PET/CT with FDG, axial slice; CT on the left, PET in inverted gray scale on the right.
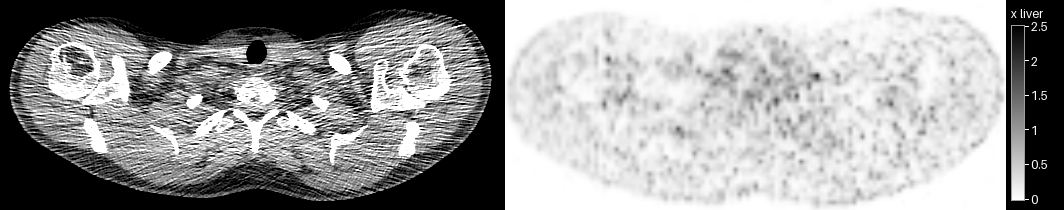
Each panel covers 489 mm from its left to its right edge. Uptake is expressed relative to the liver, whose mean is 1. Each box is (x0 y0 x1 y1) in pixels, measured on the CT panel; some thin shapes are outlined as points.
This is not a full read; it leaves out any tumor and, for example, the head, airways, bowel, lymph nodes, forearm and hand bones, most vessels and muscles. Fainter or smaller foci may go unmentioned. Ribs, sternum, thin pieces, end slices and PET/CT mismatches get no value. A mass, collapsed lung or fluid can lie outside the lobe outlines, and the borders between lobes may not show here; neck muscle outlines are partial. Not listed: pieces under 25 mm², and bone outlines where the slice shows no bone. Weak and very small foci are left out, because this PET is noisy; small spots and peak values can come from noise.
The slice passes through the thoracic inlet.
On this slice:
Left thyroid lobe: (267 44 280 62)
Right thyroid lobe: (231 47 245 63)
Left deep back muscles: (262 124 292 156); mean uptake 0.3 times the liver's
Right deep back muscles: (219 124 249 155); mean uptake 0.2 times the liver's
Left clavicle: (329 53 351 75); mean uptake 0.3 times the liver's
Right clavicle: (148 51 171 75); mean uptake 0.3 times the liver's
Left humerus: (398 44 450 101); mean uptake 0.2 times the liver's
Right humerus: (48 42 100 99); mean uptake 0.2 times the liver's
Left scapula: (371 60 426 112) and (398 120 421 156) and (346 135 356 140) and (338 140 348 145); mean uptake 0.5 times the liver's
Right scapula: (81 54 129 105) and (83 119 107 152) and (157 129 173 142); mean uptake 0.5 times the liver's
Vertebrae (parts of two levels): (237 79 275 101) and outline 234,110 240,111 254,122 260,121 265,114 276,111 275,115 261,125 256,152 251,149 253,136 250,127 240,116 234,115 and (216 117 232 132) and (277 117 292 129); mean uptake 0.7 times the liver's
Right ribs: (187 94 201 107) and (196 110 225 135)
Left ribs: (313 97 327 109) and (286 112 313 132)